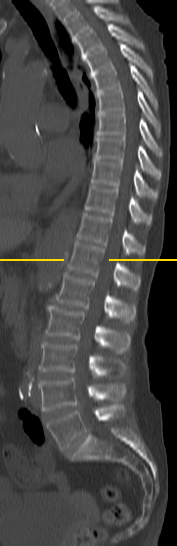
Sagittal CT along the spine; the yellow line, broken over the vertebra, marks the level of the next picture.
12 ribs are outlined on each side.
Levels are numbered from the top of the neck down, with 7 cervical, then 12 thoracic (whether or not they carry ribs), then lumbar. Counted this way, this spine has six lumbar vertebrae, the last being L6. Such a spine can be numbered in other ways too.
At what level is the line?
The slice is at L1.
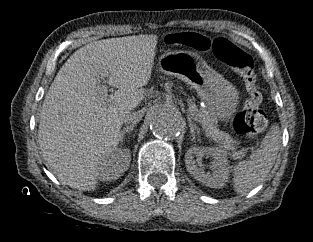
CT, axial slice, soft-tissue window.
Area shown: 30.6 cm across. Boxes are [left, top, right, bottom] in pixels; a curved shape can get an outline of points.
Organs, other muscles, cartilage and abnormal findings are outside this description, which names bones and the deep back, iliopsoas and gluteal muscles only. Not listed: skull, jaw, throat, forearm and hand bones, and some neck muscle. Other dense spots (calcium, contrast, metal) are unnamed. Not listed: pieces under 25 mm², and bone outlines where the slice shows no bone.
| Structure | Location |
|---|---|
| L1 vertebra | [137, 140, 177, 199] |
| left 9th rib | [275, 92, 281, 104] |
| left 10th rib | [283, 128, 287, 144] |
| left 11th rib | [248, 185, 262, 196] |
| left 12th rib | [201, 197, 217, 202] |
| right 9th rib | [35, 88, 43, 99] |
| right 10th rib | [31, 116, 34, 127] |
| right 11th rib | [43, 168, 57, 182] |
| right 12th rib | [94, 199, 111, 202] |
| left deep back muscles | [165, 193, 227, 221] |
| right deep back muscles | [89, 196, 153, 219] |